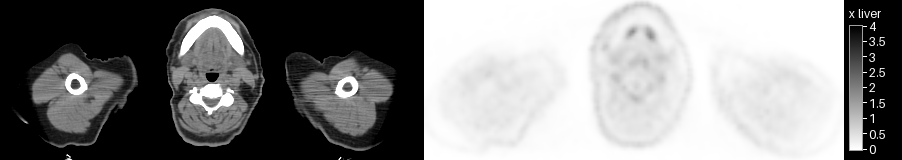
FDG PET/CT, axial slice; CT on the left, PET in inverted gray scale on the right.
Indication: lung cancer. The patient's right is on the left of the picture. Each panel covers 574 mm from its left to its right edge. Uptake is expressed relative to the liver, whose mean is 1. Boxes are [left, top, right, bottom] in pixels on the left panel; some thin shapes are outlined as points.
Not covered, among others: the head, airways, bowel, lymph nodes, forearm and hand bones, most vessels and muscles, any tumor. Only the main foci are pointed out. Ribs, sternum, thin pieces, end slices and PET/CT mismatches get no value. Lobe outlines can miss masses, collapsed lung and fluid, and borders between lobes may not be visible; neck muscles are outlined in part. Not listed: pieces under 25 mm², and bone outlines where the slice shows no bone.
Level of the middle cervical spine.
Left humerus, [336, 77, 357, 97], mean uptake 0.4 times the liver's. The right humerus is at [66, 73, 86, 94], mean uptake 0.4 times the liver's. Cervical vertebrae (parts of two levels), outline 207,85 217,85 221,92 220,95 213,97 200,96 207,107 215,107 222,98 231,97 231,103 222,104 209,114 201,104 192,102 191,90 196,88 195,92 199,95 201,89 and [227, 89, 232, 92] and [223, 94, 230, 97], mean uptake 0.6 times the liver's.
A focus of increased uptake lies at the level of the middle of the neck, over 4 cm in front of the spine, near the midline, at [205, 29, 210, 34]; peak uptake 1.7 times the liver's mean. Focal uptake at the level of the middle of the neck, over 4 cm in front of the spine, at [223, 31, 229, 38]: peak uptake 1.7 times the liver's mean.